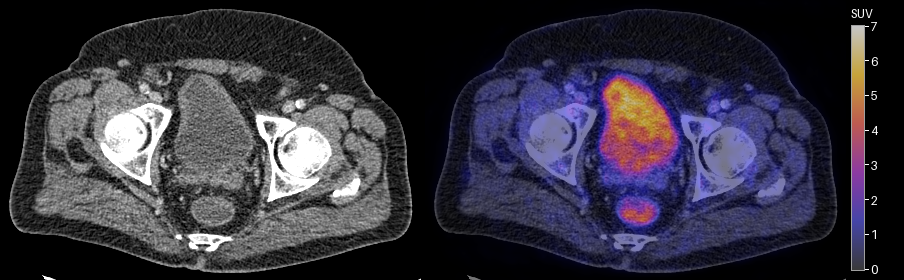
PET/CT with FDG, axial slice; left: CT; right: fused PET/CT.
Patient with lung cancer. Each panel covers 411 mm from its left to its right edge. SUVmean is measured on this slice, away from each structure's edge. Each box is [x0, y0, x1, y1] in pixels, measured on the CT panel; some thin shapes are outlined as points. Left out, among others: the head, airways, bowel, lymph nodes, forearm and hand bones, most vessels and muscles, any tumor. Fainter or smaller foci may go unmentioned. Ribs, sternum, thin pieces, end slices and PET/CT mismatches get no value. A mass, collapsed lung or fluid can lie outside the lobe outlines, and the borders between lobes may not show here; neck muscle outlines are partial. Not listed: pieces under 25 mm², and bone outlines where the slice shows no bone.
The slice passes through the pelvis.
Urinary bladder [175, 74, 253, 161]: peak SUV 6.6 in this picture. The left external iliac or femoral artery is at [295, 98, 305, 108]. Right external iliac or femoral artery: [140, 83, 148, 93]. Left external iliac or femoral vein: [281, 100, 294, 113]. Right external iliac or femoral vein: [149, 91, 162, 102]. Left gluteus maximus [229, 194, 387, 254]: SUVmean 0.5. The right gluteus maximus is at [43, 172, 176, 250], SUVmean 0.5. Right gluteus medius [47, 108, 80, 170]: SUVmean 0.7. The right gluteus minimus is at outline 83,112 86,131 109,165 98,164 92,159 75,136 78,117, SUVmean 0.8. Left iliopsoas, [301, 106, 339, 127], SUVmean 0.9. The right iliopsoas is at [100, 77, 140, 105], SUVmean 1.0. Left hip bone around the acetabulum outline 257,114 286,118 294,123 291,133 283,134 276,145 289,168 316,180 310,187 267,201 271,191 271,155 266,140 258,131: SUVmean 1.0. Right hip bone around the acetabulum, [104, 103, 171, 184], SUVmean 1.0. The sacrum is at [176, 234, 231, 250], SUVmean 0.8. The left femur is at [279, 127, 331, 177] and [334, 179, 358, 196], SUVmean 0.7. Right femur [105, 113, 145, 152]: SUVmean 0.7.
On PET there is increased uptake at [180, 79, 246, 144], [195, 153, 205, 164] and [222, 153, 233, 161], in or next to the urinary bladder (highest among them: peak SUV 6.6 in this picture).
There is also increased uptake at [200, 211, 222, 220] (peak SUV 4.8 in this picture), outside the named organs.